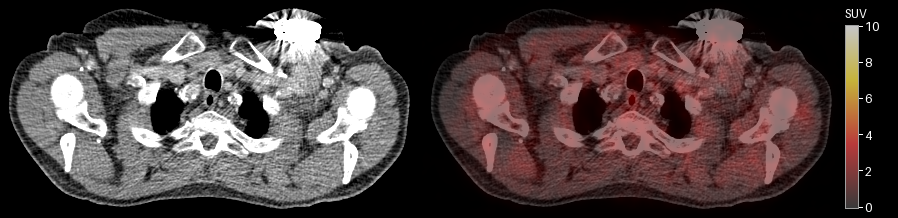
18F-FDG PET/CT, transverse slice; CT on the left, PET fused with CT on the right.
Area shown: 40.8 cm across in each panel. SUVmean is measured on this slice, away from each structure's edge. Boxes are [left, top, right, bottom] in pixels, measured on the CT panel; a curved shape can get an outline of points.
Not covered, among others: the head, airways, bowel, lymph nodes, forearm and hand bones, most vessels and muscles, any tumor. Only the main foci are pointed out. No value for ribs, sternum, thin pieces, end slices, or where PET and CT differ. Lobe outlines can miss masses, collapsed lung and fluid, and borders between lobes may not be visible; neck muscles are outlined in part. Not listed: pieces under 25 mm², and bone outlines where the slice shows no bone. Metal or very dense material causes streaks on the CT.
Level of the thoracic inlet.
Anatomy and uptake:
Upper lobe of the left lung: [240, 95, 267, 137]
Upper lobe of the right lung: [152, 90, 181, 133]
Left lobe of the thyroid: [211, 56, 232, 75]
Right lobe of the thyroid: [197, 58, 210, 71]
Left paraspinal muscles: [212, 154, 247, 182]; mean SUV 1.2
Right paraspinal muscles: [166, 152, 202, 179]; mean SUV 1.1
Left clavicle: [231, 43, 275, 73]; mean SUV 1.3
Right clavicle: [159, 34, 203, 64]; mean SUV 1.3
Left humerus: [341, 86, 376, 121]; mean SUV 1.2
Right humerus: [50, 73, 85, 110]; mean SUV 1.6
Left scapula: outline 340,108 366,122 366,126 350,138 358,156 346,183 342,181 343,147 339,143 327,144 317,139 322,131 335,123; mean SUV 1.5
Right scapula: outline 84,101 88,114 102,118 106,130 103,135 86,131 77,133 67,171 60,140 72,127 56,111 72,110; mean SUV 1.4
Vertebrae (parts of two levels): [192, 110, 228, 133] and outline 197,130 204,132 198,137 205,152 216,148 220,139 216,134 221,132 241,144 247,154 240,157 224,148 210,156 198,148 172,150; mean SUV 1.8
Right ribs: [139, 80, 160, 105] and [171, 123, 190, 137] and [132, 129, 161, 146]
Left ribs: [263, 94, 278, 116] and [230, 127, 279, 151]